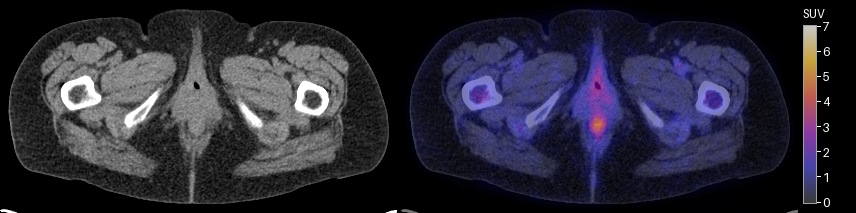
[18F]FDG PET/CT, axial view; left: CT; right: fused PET/CT.
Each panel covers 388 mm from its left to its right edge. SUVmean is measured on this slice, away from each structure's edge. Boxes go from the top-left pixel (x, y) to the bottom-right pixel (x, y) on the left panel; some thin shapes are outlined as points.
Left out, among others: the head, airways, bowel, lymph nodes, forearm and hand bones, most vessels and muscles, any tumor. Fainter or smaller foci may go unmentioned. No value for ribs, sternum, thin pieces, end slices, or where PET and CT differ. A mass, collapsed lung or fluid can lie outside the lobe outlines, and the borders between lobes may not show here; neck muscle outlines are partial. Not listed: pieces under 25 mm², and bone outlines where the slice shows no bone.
Pelvic level.
| Structure | Location | Uptake |
|---|---|---|
| left gluteus maximus | (239, 128) to (337, 175) | SUVmean about 0.5 |
| right gluteus maximus | (61, 125) to (152, 173) | SUVmean about 0.6 |
| left inferior pubic (ischiopubic) ramus and ischium | (238, 102) to (261, 127) | - |
| right inferior pubic (ischiopubic) ramus and ischium | outline (158, 90) (157, 98) (144, 118) (134, 126) (127, 127) (125, 116) (140, 107) (151, 94) | - |
| left femur | (294, 81) to (328, 115) | SUVmean about 1.5 |
| right femur | (61, 75) to (100, 109) | SUVmean about 1.6 |
There is also increased uptake at (193, 120) to (201, 128) (peak SUV 4.8 in this picture), outside the named organs.